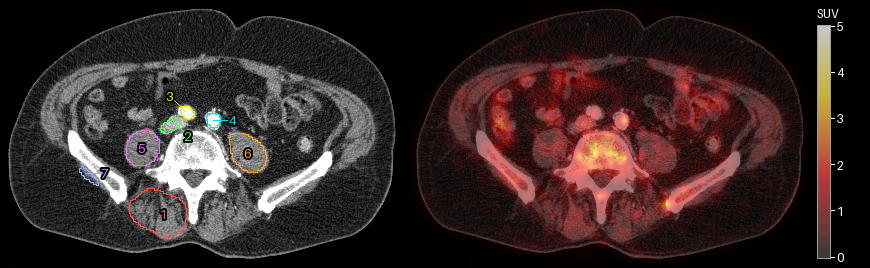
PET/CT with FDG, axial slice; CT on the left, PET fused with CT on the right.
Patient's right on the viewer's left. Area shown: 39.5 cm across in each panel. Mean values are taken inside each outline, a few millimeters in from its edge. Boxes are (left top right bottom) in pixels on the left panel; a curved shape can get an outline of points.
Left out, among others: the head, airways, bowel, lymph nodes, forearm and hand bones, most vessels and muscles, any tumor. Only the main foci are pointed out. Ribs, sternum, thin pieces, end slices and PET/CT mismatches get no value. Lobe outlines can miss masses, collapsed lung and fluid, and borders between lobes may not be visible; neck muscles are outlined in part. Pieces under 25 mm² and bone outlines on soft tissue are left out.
Level of the iliac crests.
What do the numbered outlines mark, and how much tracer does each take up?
1: right deep back muscles, SUVmean 0.8
2: right common iliac vein
3: right common iliac artery
4: left common iliac artery
5: right psoas, SUVmean 1.0
6: left psoas, SUVmean 0.9
7: right gluteus medius
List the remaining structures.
Left deep back muscles: (201 197 252 239); SUVmean 0.8
Left ilium: outline 327,151 331,154 331,162 322,175 276,202 269,212 260,209 264,191 299,176; SUVmean 1.4
Right ilium: outline 70,131 77,134 96,160 122,179 125,198 116,201 106,185 70,152; SUVmean 1.4
Vertebra: outline 187,131 200,131 211,136 219,145 226,164 240,174 237,178 221,179 218,176 215,189 203,188 197,200 194,222 189,218 189,200 183,186 175,185 169,189 168,182 146,173 163,164 172,137; SUVmean 2.3